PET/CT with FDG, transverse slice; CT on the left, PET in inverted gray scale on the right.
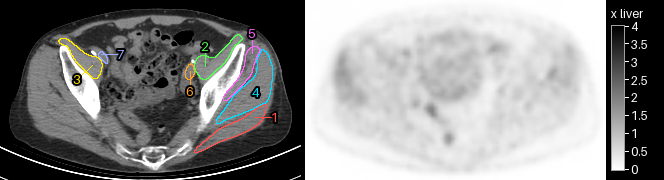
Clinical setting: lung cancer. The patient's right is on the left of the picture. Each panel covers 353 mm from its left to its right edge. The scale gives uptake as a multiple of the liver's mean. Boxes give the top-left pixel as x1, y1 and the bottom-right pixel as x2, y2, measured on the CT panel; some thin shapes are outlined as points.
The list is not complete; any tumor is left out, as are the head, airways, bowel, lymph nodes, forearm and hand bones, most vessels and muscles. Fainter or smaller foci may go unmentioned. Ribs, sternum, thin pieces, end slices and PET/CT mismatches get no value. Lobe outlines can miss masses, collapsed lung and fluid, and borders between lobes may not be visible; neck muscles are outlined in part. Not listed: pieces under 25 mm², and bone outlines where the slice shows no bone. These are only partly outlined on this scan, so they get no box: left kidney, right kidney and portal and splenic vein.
Pelvic level.
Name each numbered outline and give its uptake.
1: left gluteus maximus, mean uptake 0.5 times the liver's
2: left iliopsoas, mean uptake 0.5 times the liver's
3: right iliopsoas, mean uptake 0.9 times the liver's
4: left gluteus medius, mean uptake 0.7 times the liver's
5: left gluteus minimus, mean uptake 0.9 times the liver's
6: left external iliac vein
7: right iliac vein
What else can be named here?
Left external iliac artery: x1=190 y1=55 x2=196 y2=62
Right external iliac artery: x1=91 y1=47 x2=99 y2=54
Right gluteus maximus: outline 31,104 61,124 80,130 108,146 121,160 113,160 43,132 32,118; mean uptake 0.5 times the liver's
Right gluteus medius: outline 37,55 42,57 48,85 69,111 87,123 86,127 51,116 31,103 29,72 31,61; mean uptake 1.1 times the liver's
Right gluteus minimus: outline 49,50 55,53 60,77 79,107 63,98 48,78 46,53; mean uptake 0.8 times the liver's
Left ilium: outline 240,44 244,45 244,50 237,78 224,93 208,121 202,124 202,89 228,62; mean uptake 0.6 times the liver's
Right ilium: x1=59 y1=46 x2=98 y2=118; mean uptake 0.7 times the liver's
Sacrum: x1=117 y1=143 x2=191 y2=169; mean uptake 0.3 times the liver's